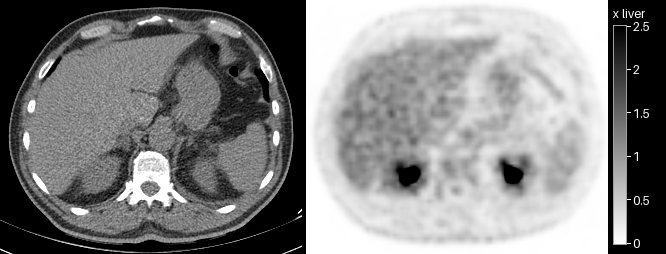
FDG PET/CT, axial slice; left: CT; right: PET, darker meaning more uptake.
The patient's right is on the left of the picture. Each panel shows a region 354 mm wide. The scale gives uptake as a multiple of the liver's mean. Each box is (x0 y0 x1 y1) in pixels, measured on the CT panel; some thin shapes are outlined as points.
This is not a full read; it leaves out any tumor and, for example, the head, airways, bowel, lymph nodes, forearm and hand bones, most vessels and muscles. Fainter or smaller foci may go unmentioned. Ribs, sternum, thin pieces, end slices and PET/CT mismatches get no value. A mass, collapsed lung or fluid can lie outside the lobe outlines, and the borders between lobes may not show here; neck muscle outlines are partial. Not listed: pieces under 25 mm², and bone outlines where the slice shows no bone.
Abdomen.
Left adrenal: (188 135 193 145). Right adrenal: (115 137 129 150). Left kidney at (203 166 212 187). Right kidney (82 156 119 192): above the display maximum of 2.5 x liver. Liver (30 34 196 193): mean uptake on this slice 1.1 times the whole liver's mean. Lower lobe of the left lung: (265 93 268 99). Upper lobe of the left lung: (258 73 268 93). Spleen (215 123 266 191) and (196 165 202 179): about 0.7 x liver. Stomach with its contents (174 62 220 129): about 0.8 x liver. The aorta is at (148 126 174 150), about 0.9 x liver. IVC: (129 123 134 128). The left paraspinal muscles are at (156 204 213 229), about 0.3 x liver. The right paraspinal muscles are at (88 204 144 229), about 0.4 x liver. Vertebra (129 152 171 205): about 0.9 x liver. Right ribs: (39 62 51 78) and (28 101 34 112) and (24 133 28 148) and (33 174 47 193) and (117 182 131 199) and (71 208 87 214). The left ribs are at (261 61 271 81) and (272 101 278 114) and (274 132 278 145) and (260 172 272 188) and (169 184 184 201) and (217 206 234 212).
On PET there is increased uptake at (195 161 217 184), in or next to the left kidney (peak above the display maximum of 2.5 x liver). Increased uptake in or close to the right kidney lies at (89 164 114 186); peak above the display maximum of 2.5 x liver.